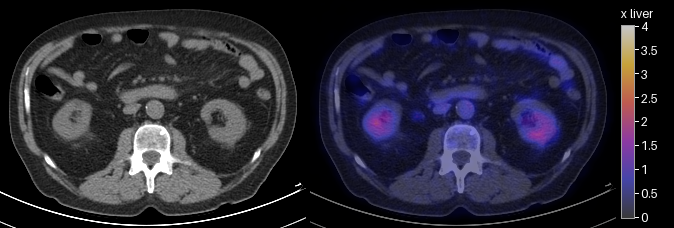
[18F]FDG PET/CT, transverse slice; left: CT; right: fused PET/CT.
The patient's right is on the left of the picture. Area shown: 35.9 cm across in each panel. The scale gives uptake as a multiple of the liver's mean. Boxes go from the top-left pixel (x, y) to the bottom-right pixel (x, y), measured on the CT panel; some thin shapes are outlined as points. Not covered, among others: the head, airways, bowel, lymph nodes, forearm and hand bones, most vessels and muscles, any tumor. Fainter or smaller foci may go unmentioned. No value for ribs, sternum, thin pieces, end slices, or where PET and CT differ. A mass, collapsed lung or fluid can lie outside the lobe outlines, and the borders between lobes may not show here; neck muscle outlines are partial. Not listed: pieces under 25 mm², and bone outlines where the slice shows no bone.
Abdominal level.
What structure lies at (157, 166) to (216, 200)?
Left deep back muscles, mean uptake 0.3 times the liver's.
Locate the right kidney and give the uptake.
At (52, 99) to (91, 139); mean uptake 1.1 times the liver's.
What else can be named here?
Right psoas: (118, 130) to (129, 157); mean uptake 0.3 times the liver's
Aorta: (145, 100) to (164, 119); mean uptake 0.8 times the liver's
Left psoas: (172, 130) to (184, 155)
Inferior vena cava: (124, 103) to (139, 114)
Right deep back muscles: (84, 168) to (143, 201); mean uptake 0.3 times the liver's
Vertebrae (parts of two levels): (129, 125) to (187, 174) and outline (140, 163) (149, 171) (158, 163) (163, 167) (164, 171) (158, 171) (154, 175) (152, 191) (150, 192) (148, 191) (147, 178) (144, 171) (137, 171); mean uptake 0.6 times the liver's
Right rib: (45, 156) to (53, 166)
Left kidney: (200, 99) to (245, 143); mean uptake 1.1 times the liver's